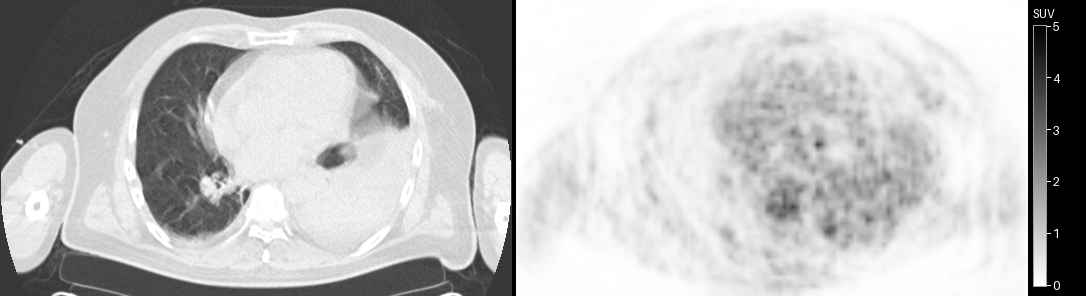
[18F]FDG PET/CT, axial view (lung window); CT on the left, PET in inverted gray scale on the right.
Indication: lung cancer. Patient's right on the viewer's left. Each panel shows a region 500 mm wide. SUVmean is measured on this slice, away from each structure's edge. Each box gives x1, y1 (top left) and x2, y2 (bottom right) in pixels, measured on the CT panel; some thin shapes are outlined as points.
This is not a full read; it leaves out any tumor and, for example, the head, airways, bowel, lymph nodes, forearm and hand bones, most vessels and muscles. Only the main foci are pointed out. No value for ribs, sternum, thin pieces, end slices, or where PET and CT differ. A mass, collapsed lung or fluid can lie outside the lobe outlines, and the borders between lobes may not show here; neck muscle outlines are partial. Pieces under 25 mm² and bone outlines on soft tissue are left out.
Thoracic level.
Anatomy and uptake:
Left lower lobe: x1=317 y1=145 x2=340 y2=165
Right lower lobe: x1=135 y1=138 x2=240 y2=243; SUVmean 0.4
Right middle lobe: x1=137 y1=45 x2=248 y2=158; SUVmean 0.4
Left upper lobe: x1=321 y1=41 x2=408 y2=140; SUVmean 0.4
Right upper lobe: x1=171 y1=44 x2=217 y2=57
Myocardium: outline 318,51 331,51 339,56 348,78 342,115 333,129 320,137 315,134 314,125 331,112 337,98 338,73 334,65 325,60 313,65 303,85 299,104 283,97 304,62; SUVmean 0.9
Left atrium: x1=238 y1=125 x2=310 y2=175; SUVmean 1.3
Right atrium: x1=211 y1=84 x2=242 y2=147; SUVmean 1.4
Left ventricle: x1=284 y1=61 x2=337 y2=130; SUVmean 1.0
Right ventricle: x1=244 y1=54 x2=308 y2=95; SUVmean 1.1
Aorta: x1=237 y1=103 x2=279 y2=130 and x1=282 y1=176 x2=311 y2=203; SUVmean 1.5
Left deep back muscles: x1=272 y1=242 x2=316 y2=267; SUVmean 0.5
Right deep back muscles: x1=214 y1=239 x2=260 y2=264; SUVmean 0.8
Left humerus: x1=495 y1=203 x2=509 y2=231; SUVmean 0.5
Right humerus: x1=25 y1=190 x2=48 y2=220; SUVmean 0.5
Sternum: x1=249 y1=31 x2=293 y2=44
Vertebrae (parts of two levels): x1=249 y1=187 x2=284 y2=220 and x1=249 y1=227 x2=287 y2=242 and x1=262 y1=250 x2=269 y2=260; SUVmean 2.5
Right ribs: x1=129 y1=111 x2=136 y2=143 and x1=124 y1=161 x2=134 y2=180 and x1=132 y1=190 x2=143 y2=207 and x1=226 y1=214 x2=249 y2=243 and x1=149 y1=224 x2=171 y2=247
Left ribs: x1=401 y1=82 x2=414 y2=115 and x1=414 y1=142 x2=420 y2=166 and x1=400 y1=181 x2=413 y2=206 and x1=351 y1=228 x2=387 y2=255